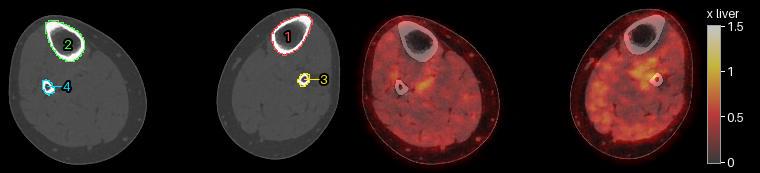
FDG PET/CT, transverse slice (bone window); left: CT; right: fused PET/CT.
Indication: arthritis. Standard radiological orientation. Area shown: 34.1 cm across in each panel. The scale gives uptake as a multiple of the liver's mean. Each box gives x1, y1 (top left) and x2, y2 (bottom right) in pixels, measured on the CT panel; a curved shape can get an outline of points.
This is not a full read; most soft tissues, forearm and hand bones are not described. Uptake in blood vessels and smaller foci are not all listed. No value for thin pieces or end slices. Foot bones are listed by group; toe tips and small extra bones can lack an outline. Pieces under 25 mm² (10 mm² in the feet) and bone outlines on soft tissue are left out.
Lower legs.
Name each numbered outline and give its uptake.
1: left tibia, mean uptake 0.1 times the liver's
2: right tibia, mean uptake 0.1 times the liver's
3: left fibula
4: right fibula